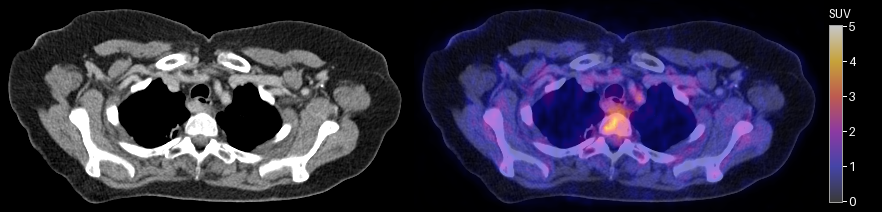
FDG PET/CT, axial view; CT on the left, PET fused with CT on the right.
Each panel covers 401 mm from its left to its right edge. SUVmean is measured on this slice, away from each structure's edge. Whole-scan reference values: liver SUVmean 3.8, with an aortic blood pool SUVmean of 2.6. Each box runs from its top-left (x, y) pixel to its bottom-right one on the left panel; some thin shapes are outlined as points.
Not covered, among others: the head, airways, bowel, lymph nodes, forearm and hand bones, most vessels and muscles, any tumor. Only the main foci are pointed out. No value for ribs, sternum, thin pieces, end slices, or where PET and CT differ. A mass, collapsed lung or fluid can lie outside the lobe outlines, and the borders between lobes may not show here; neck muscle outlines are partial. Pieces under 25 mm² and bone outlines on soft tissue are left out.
Level of the thoracic inlet.
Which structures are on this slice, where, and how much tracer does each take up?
Structures:
Left upper lobe: (217, 83) to (280, 150); SUVmean 0.8, well below the liver
Right upper lobe: (120, 80) to (188, 147); SUVmean 0.8, well below the liver
Left deep back muscles: (204, 157) to (234, 179); SUVmean 0.9
Right deep back muscles: (163, 154) to (192, 175); SUVmean 1.0
Left clavicle: (221, 53) to (250, 72); SUVmean 0.6
Right clavicle: (154, 54) to (186, 69); SUVmean 0.9
Left scapula: outline (325, 120) (335, 122) (338, 128) (321, 142) (307, 161) (305, 179) (294, 180) (289, 166) (261, 169) (261, 165) (306, 152); SUVmean 1.5
Right scapula: outline (78, 108) (87, 111) (96, 145) (125, 159) (128, 169) (124, 169) (122, 161) (105, 160) (100, 163) (99, 175) (87, 171) (88, 153) (82, 135) (69, 117) (71, 111); SUVmean 1.4
Vertebrae (parts of two levels): (186, 113) to (217, 135) and (166, 137) to (197, 158) and (203, 140) to (232, 163); SUVmean 2.9
Right ribs: (132, 79) to (151, 92) and (107, 107) to (117, 124) and outline (180, 136) (176, 144) (157, 155) (137, 155) (121, 146) (121, 143) (128, 143) (151, 150)
Left ribs: (260, 88) to (274, 104) and (275, 125) to (289, 141) and (221, 143) to (260, 161)